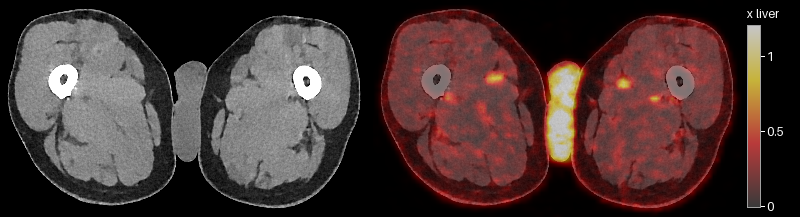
FDG PET/CT, axial slice; CT on the left, PET fused with CT on the right.
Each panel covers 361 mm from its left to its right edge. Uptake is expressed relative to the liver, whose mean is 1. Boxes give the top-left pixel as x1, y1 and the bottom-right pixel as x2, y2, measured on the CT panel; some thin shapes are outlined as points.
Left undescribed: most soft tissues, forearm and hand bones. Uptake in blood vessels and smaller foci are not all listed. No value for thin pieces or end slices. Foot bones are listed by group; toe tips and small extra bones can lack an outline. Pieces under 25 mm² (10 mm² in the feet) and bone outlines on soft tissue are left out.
Thighs.
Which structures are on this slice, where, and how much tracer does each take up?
Outlined structures:
Left femur: x1=293 y1=64 x2=321 y2=98; mean uptake 0.1 times the liver's
Right femur: x1=48 y1=62 x2=78 y2=97; mean uptake 0.1 times the liver's
Increased uptake between the thighs covers x1=175 y1=66 x2=208 y2=160 (peak over 1.2 x liver, where the scale ends).